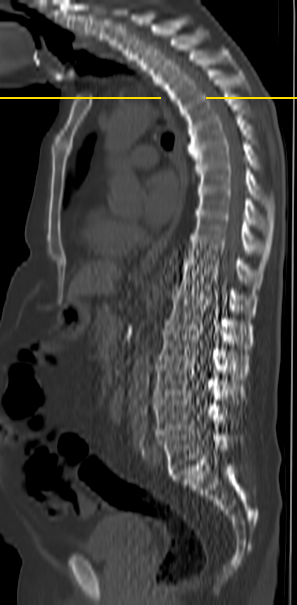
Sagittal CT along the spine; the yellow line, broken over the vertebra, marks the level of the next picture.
The line runs through the body of T4.
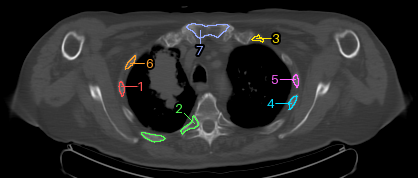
Transverse CT slice, bone window.
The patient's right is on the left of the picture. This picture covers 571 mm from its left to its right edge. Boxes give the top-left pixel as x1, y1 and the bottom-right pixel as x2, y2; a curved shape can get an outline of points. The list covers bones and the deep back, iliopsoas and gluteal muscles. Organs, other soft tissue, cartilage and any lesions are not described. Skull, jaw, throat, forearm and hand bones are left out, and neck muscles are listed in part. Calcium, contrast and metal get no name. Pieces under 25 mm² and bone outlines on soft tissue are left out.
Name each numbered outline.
1: right 3rd rib
2: right 5th rib
3: left 1st rib
4: left 4th rib
5: left 3rd rib
6: right 2nd rib
7: sternum
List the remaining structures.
T4 vertebra: x1=195 y1=95 x2=218 y2=120
Part of T5: outline 212,119 215,119 220,127 229,129 231,133 220,134 210,143 200,136 183,138 185,133 198,128 200,120 202,120 202,129 210,133 215,126
Left 2nd rib: x1=282 y1=54 x2=291 y2=64
Left 5th rib: x1=260 y1=120 x2=282 y2=133 and x1=218 y1=113 x2=234 y2=126
Right 1st rib: x1=158 y1=37 x2=169 y2=47
Right 4th rib: x1=123 y1=108 x2=133 y2=121
Left clavicle: x1=222 y1=25 x2=235 y2=40
Right clavicle: x1=180 y1=25 x2=195 y2=43
Left humerus: x1=334 y1=29 x2=359 y2=57
Right humerus: x1=62 y1=31 x2=84 y2=59
Left scapula: outline 319,81 329,82 327,90 317,97 307,117 297,128 282,137 279,136 279,134 292,129 307,114 313,103
Right scapula: outline 89,84 98,85 104,107 113,122 128,135 136,137 136,141 125,137 115,128 102,104 92,96
Left deep back muscles: x1=214 y1=137 x2=239 y2=150
Right deep back muscles: x1=181 y1=138 x2=206 y2=153